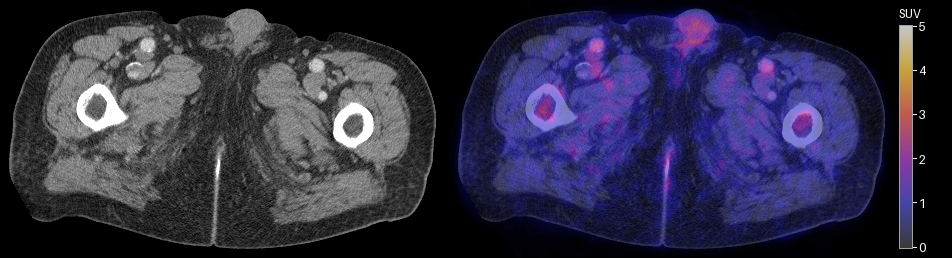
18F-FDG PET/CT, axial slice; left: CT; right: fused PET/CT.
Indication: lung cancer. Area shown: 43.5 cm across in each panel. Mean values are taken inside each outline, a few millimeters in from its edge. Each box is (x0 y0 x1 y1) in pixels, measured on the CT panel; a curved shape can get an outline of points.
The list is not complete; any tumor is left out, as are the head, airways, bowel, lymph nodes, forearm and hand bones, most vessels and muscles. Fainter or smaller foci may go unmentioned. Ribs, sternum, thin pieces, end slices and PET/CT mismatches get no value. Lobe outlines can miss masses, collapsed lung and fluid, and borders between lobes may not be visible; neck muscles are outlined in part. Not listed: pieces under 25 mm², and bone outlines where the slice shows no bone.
Upper thighs.
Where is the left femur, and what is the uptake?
At (333 102 373 147); SUVmean about 1.4.
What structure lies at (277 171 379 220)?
Left gluteus maximus, SUVmean about 0.7.
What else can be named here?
Right femur: (76 84 127 130); SUVmean about 1.4
Right gluteus maximus: (55 154 154 205); SUVmean about 0.8